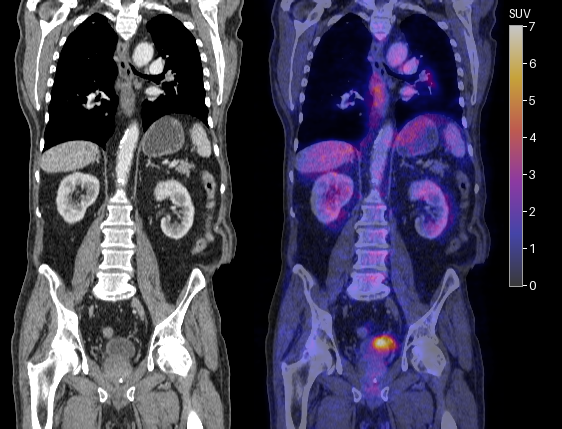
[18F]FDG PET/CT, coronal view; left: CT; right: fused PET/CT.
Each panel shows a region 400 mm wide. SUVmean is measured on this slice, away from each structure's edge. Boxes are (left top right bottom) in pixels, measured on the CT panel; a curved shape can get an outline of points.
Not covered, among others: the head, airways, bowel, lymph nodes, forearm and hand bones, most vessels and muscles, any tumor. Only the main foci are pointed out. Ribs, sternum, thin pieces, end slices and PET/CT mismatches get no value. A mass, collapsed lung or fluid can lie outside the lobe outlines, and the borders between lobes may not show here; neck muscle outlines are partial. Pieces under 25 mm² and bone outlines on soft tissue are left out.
The plane lies in the back part of the trunk.
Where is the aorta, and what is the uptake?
At (116 122 138 183) and (132 43 153 66); SUVmean 1.8.
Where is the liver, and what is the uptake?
At (40 141 97 173); SUVmean 2.4.
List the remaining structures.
Right upper lobe: (53 15 116 89); SUVmean 0.3
Right gluteus medius: (20 275 47 362); SUVmean 0.9
Stomach: (141 116 183 156); SUVmean 2.1
Right ribs: (105 13 114 20) and (74 15 86 25) and (60 37 65 44) and (53 52 58 59) and (50 66 54 72) and (48 79 52 85) and (46 94 49 102) and (46 112 47 121) and (40 139 42 149) and (35 170 38 183) and (36 206 40 216)
Left inferior pubic (ischiopubic) ramus: (126 386 134 400)
Pancreas: (176 161 194 175); SUVmean 1.2
Vertebrae (parts of 8 levels): (101 0 147 16) and (116 17 136 33) and (121 34 132 38) and (110 189 126 201) and (101 206 132 226) and (101 229 133 246) and (99 249 132 269) and (95 272 133 291); SUVmean 1.6
Left gluteus minimus: (184 303 201 353); SUVmean 0.7
Right lower lobe: (43 62 117 149); SUVmean 0.4
Left ribs: (148 2 170 12) and (138 15 140 21) and (184 22 192 29) and (196 39 201 46) and (201 52 205 61) and (203 67 208 76) and (204 82 208 89) and (205 97 209 106) and (208 116 212 126) and (215 144 217 154) and (220 184 223 192)
Left lower lobe: (142 84 207 130); SUVmean 0.7
Left adrenal gland: (146 159 158 168)
Left iliac vein: (132 298 143 317)
Pulmonary artery: (149 62 162 74); SUVmean 2.1
Right inferior pubic (ischiopubic) ramus: (98 388 106 402)
Left ilium and acetabulum: outline 193,268 200,270 204,284 190,298 181,318 179,334 183,337 183,342 181,346 171,346 170,344 160,351 155,351 153,354 153,368 149,370 147,363 154,328 174,311 184,299; SUVmean 0.8
Right adrenal gland: (91 154 99 164)
Left kidney: (154 180 194 239); SUVmean 1.9
Left femur: (157 343 190 377) and (187 410 202 428); SUVmean 0.7
Right gluteus minimus: outline 50,305 53,305 57,315 58,325 56,332 50,344 42,350 42,353 35,359 30,359 36,348 43,342 48,331; SUVmean 0.8
Left scapula: outline 199,4 202,6 216,6 216,29 223,60 222,93 218,104 216,99 219,91 219,82 210,26 209,22 205,20; SUVmean 0.7
Left humerus: (197 0 219 5)
Right scapula: outline 61,2 64,2 69,7 69,10 64,20 55,25 44,36 37,60 37,110 35,77 38,49 41,42 40,21 42,19 49,22 and (27 0 39 10); SUVmean 0.7
Urinary bladder: (106 337 134 359); peak above SUV 7, the top of the scale
Left upper lobe: (147 15 202 89); SUVmean 0.4
Right ilium and acetabulum: outline 41,264 47,264 58,279 57,295 59,301 67,309 75,313 76,332 87,365 86,374 80,368 76,370 80,362 68,349 55,349 52,346 57,334 59,317 57,307 50,293 48,277 39,271; SUVmean 0.8
Right iliopsoas: outline 101,206 101,213 103,214 98,225 100,238 98,244 99,256 95,264 94,274 92,275 92,280 89,281 89,284 77,298 73,308 69,308 60,299 59,288 62,283 66,287 72,286 79,249; SUVmean 0.7
Left iliopsoas: outline 135,214 137,214 141,229 153,253 162,299 166,302 173,302 182,285 184,283 186,285 183,299 174,310 160,321 154,321 151,316 151,311 137,282 137,260 135,259 137,221 135,220 and (180 380 188 392); SUVmean 0.9
Sacrum: (97 292 118 299) and (120 294 125 297)
Portal and splenic vein: (168 159 177 168)
Left gluteus medius: (194 288 214 349); SUVmean 0.6
Right clavicle: (57 0 76 6)
Right kidney: (55 172 98 222); SUVmean 2.0
Right femur: (27 345 77 428); SUVmean 0.6
Spleen: (189 124 209 156); SUVmean 1.9
On PET there is increased uptake at (119 337 139 349), in or next to the urinary bladder (peak above SUV 7, the top of the scale).
There is a focus of increased uptake in the chest, near the midline (peak SUV 4.1 in this picture), at (119 86 126 96).